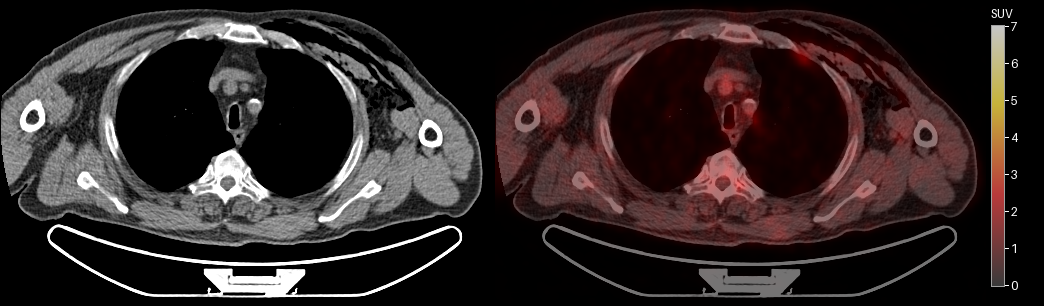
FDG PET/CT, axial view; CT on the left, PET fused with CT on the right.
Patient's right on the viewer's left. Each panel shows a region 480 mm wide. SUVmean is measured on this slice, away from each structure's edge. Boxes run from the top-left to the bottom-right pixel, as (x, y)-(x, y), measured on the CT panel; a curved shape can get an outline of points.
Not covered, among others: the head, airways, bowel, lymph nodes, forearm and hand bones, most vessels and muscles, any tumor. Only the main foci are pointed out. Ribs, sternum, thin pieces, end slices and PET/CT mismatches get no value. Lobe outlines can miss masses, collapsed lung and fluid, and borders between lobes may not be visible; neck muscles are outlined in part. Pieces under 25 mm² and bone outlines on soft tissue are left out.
The slice passes through the chest.
Left lower lobe (252, 165)-(334, 195): SUVmean 0.3. Left upper lobe, (240, 51)-(351, 167), SUVmean 0.4. Right upper lobe (117, 41)-(234, 190): SUVmean 0.4. Left deep back muscles, (229, 198)-(267, 221), SUVmean 0.8. Right deep back muscles, (183, 195)-(220, 220), SUVmean 0.9. Left humerus (419, 119)-(441, 146): SUVmean 0.5. Right humerus, (20, 99)-(44, 131), SUVmean 0.7. The left scapula is at outline (372, 179) (380, 186) (377, 192) (368, 197) (357, 197) (332, 219) (319, 219) (320, 216) (335, 213). Right scapula at outline (83, 170) (86, 170) (100, 187) (124, 205) (127, 208) (126, 211) (120, 210) (112, 200) (93, 185) (86, 188) (81, 186) (77, 179). The sternum is at (221, 24)-(265, 43). Vertebrae (parts of two levels), (217, 150)-(243, 166) and outline (217, 162) (220, 167) (239, 170) (243, 183) (253, 188) (260, 200) (254, 201) (245, 194) (231, 195) (225, 201) (216, 192) (194, 195) (192, 190) (195, 187) (214, 180), SUVmean 1.5. The right ribs are at (117, 53)-(146, 83) and (106, 119)-(117, 160) and (189, 166)-(212, 190). The left ribs are at (286, 39)-(302, 50) and (328, 64)-(356, 100) and outline (358, 138) (360, 138) (359, 154) (353, 167) (344, 180) (324, 195) (335, 183) and (244, 168)-(269, 197).